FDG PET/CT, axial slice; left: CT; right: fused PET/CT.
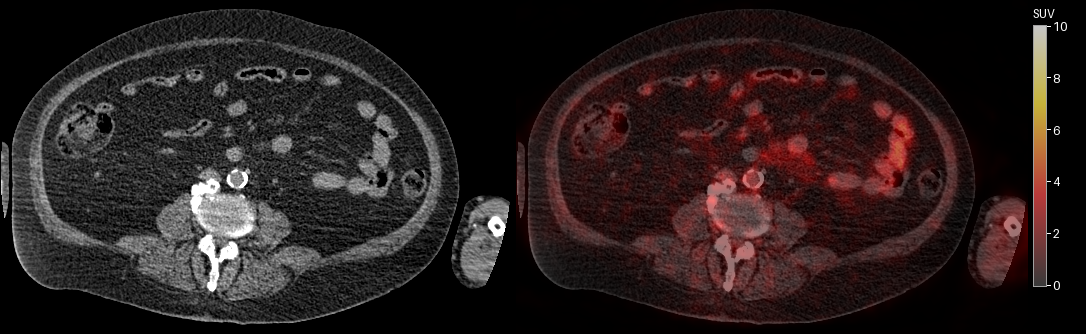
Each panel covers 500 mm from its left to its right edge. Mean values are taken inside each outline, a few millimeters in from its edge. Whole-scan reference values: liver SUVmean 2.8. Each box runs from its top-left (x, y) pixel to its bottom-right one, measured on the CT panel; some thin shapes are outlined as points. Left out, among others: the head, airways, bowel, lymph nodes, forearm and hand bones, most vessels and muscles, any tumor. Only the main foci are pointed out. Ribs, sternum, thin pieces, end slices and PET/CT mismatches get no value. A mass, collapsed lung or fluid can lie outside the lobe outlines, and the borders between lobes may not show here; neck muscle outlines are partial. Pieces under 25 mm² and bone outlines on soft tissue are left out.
Abdomen.
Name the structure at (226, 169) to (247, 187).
Aorta, SUVmean 2.2, below the liver.
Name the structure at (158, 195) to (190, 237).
Right psoas, SUVmean 1.2.
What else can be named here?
Inferior vena cava: (200, 168) to (219, 179)
Vertebrae (parts of two levels): (238, 229) to (248, 234) and (198, 235) to (211, 248) and (201, 240) to (217, 290) and (229, 241) to (237, 256) and (220, 246) to (231, 261)
Right deep back muscles: (141, 249) to (207, 290); SUVmean 1.0
Left psoas: (255, 205) to (287, 245); SUVmean 0.8
Left deep back muscles: (223, 258) to (283, 299); SUVmean 1.0